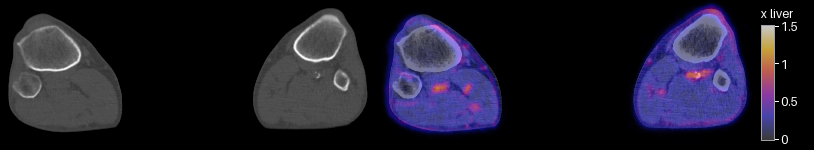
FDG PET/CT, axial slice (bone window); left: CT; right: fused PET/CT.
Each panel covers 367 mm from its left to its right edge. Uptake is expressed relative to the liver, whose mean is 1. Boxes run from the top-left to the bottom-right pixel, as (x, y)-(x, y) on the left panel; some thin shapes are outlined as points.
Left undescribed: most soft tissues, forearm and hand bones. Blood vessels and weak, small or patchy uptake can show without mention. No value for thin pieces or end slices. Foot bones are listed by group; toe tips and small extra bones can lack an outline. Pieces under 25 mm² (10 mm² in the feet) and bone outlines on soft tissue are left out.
Lower legs.
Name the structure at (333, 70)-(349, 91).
Left fibula, mean uptake 0.1 times the liver's.
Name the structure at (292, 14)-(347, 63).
Left tibia, mean uptake 0.1 times the liver's.
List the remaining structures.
Right fibula: (13, 73)-(41, 98); mean uptake 0.1 times the liver's
Right tibia: (17, 25)-(81, 72); mean uptake 0.1 times the liver's